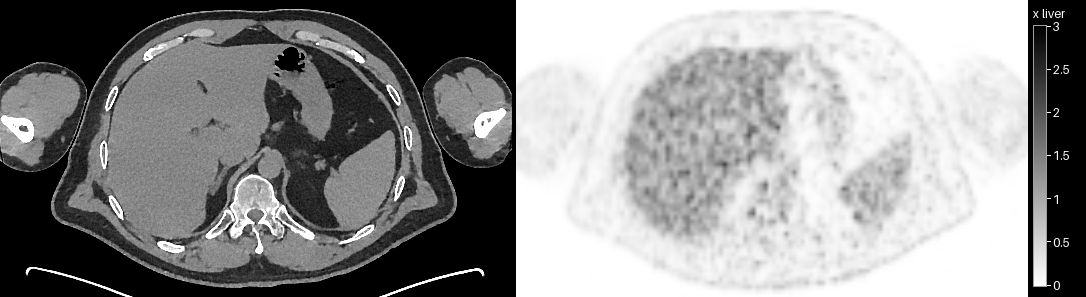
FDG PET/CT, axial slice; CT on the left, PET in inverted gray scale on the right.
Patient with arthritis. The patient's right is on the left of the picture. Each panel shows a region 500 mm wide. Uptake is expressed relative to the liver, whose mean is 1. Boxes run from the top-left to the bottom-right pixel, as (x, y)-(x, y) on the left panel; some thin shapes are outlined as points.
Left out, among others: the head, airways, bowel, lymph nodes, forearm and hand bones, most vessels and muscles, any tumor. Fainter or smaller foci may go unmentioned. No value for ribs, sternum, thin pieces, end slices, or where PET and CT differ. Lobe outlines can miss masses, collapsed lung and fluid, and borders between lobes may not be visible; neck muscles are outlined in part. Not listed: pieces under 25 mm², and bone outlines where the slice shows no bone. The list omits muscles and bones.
Abdominal level.
The right adrenal gland is at (212, 167)-(229, 193). The liver is at (109, 44)-(286, 238), mean uptake on this slice 1.0 times the whole liver's mean. Spleen (325, 131)-(395, 228): mean uptake 0.8 times the liver's. Stomach (269, 45)-(332, 138): mean uptake 0.5 times the liver's. The aorta is at (258, 151)-(281, 178), mean uptake 0.6 times the liver's. Inferior vena cava (218, 147)-(244, 166): mean uptake 1.1 times the liver's. Portal and splenic vein: (195, 127)-(218, 138).